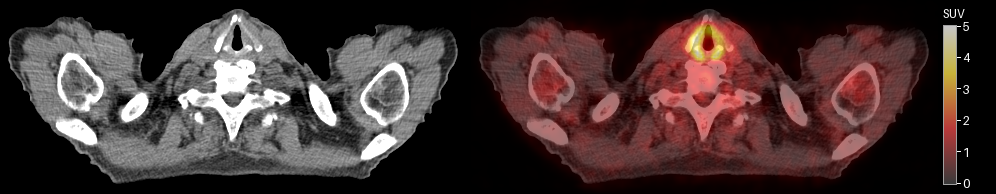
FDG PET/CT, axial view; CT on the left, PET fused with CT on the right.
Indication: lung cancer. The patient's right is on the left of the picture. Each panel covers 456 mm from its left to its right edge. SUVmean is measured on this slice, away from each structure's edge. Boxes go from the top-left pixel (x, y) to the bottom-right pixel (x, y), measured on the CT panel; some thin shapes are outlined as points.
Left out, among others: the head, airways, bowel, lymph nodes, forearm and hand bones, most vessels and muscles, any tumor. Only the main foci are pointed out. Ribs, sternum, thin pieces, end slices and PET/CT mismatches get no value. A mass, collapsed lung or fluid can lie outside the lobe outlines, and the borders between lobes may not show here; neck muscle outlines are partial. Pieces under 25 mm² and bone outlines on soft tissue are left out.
The slice passes through the thoracic inlet.
[{"structure": "left deep back muscles", "location": "(240, 117) to (268, 150)", "uptake": "SUVmean 0.9"}, {"structure": "right deep back muscles", "location": "(195, 113) to (223, 147)", "uptake": "SUVmean 1.0"}, {"structure": "left clavicle", "location": "(309, 83) to (338, 125)", "uptake": "SUVmean 0.9"}, {"structure": "right clavicle", "location": "(120, 92) to (147, 121)", "uptake": "SUVmean 0.9"}, {"structure": "left humerus", "location": "(360, 63) to (408, 125)", "uptake": "SUVmean 1.0"}, {"structure": "right humerus", "location": "(57, 53) to (103, 113)", "uptake": "SUVmean 1.0"}, {"structure": "left scapula", "location": "(362, 133) to (396, 159)", "uptake": "SUVmean 0.8"}, {"structure": "right scapula", "location": "(57, 117) to (95, 145)", "uptake": "SUVmean 0.8"}, {"structure": "vertebrae (parts of four levels)", "location": "(238, 60) to (247, 64) and (215, 62) to (254, 90) and outline (218, 88) (224, 91) (219, 94) (222, 101) (231, 108) (238, 106) (248, 94) (266, 96) (273, 103) (264, 108) (249, 109) (232, 141) (226, 123) (215, 107) (195, 106) (190, 101) (197, 93) (215, 93) and (195, 113) to (202, 121) and (263, 115) to (271, 125)", "uptake": "SUVmean 1.5"}, {"structure": "right rib", "location": "(178, 90) to (197, 106)"}, {"structure": "left rib", "location": "(265, 90) to (288, 102)"}]
There is a focus of increased uptake in the lower neck, near the midline, next to the spine (peak SUV 4.9 in this picture), at (216, 25) to (254, 61).